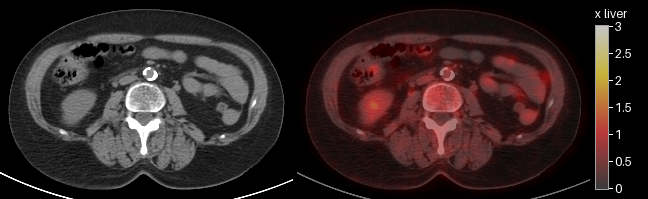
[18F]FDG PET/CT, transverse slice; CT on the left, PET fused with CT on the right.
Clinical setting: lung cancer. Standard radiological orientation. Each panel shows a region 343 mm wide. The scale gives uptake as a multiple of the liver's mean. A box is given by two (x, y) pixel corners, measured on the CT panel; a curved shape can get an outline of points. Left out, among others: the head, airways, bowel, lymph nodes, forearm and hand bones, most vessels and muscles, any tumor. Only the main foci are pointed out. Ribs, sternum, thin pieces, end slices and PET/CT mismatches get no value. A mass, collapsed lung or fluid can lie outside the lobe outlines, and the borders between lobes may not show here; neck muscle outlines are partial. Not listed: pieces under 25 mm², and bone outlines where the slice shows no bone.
Abdomen.
Right kidney (62, 90)-(95, 123): about 1.0 x liver. Aorta: (142, 68)-(157, 78). The IVC is at (119, 74)-(136, 83). Left paraspinal muscles, (149, 127)-(192, 167), about 0.4 x liver. Right paraspinal muscles (92, 126)-(139, 164): about 0.4 x liver. Left psoas muscle: (166, 90)-(182, 115). Right psoas muscle (104, 92)-(121, 116): about 0.5 x liver. Vertebra (126, 83)-(164, 111) and outline (128, 118) (141, 126) (157, 121) (157, 128) (149, 131) (146, 136) (145, 153) (141, 152) (140, 134) (136, 128) (129, 126): about 0.9 x liver.